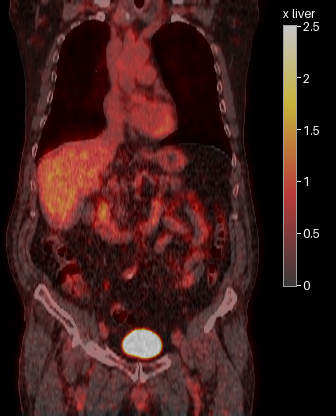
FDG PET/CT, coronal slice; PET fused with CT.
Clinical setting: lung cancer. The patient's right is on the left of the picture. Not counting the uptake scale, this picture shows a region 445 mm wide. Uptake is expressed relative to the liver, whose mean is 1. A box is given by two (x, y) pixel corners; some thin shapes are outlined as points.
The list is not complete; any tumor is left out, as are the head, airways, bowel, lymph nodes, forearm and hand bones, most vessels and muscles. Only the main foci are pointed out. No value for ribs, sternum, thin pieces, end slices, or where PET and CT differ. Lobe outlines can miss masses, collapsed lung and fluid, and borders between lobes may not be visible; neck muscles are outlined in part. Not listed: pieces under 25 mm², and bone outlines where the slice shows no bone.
The plane lies in the middle of the trunk.
[{"structure": "urinary bladder", "location": "(122, 332)-(158, 359)", "uptake": "peak over 2.5 x liver, where the scale ends"}, {"structure": "gallbladder", "location": "(83, 203)-(94, 221)", "uptake": "mean uptake 0.4 times the liver's"}, {"structure": "liver", "location": "(37, 138)-(115, 230)", "uptake": "here 1.0 times the whole liver's mean"}, {"structure": "left lower lobe", "location": "(161, 109)-(231, 155)", "uptake": "mean uptake 0.1 times the liver's"}, {"structure": "right lower lobe", "location": "(36, 125)-(102, 159)", "uptake": "mean uptake 0.3 times the liver's"}, {"structure": "right middle lobe", "location": "(43, 81)-(106, 133)", "uptake": "mean uptake 0.2 times the liver's"}, {"structure": "left upper lobe", "location": "(152, 22)-(218, 127)", "uptake": "mean uptake 0.2 times the liver's"}, {"structure": "right upper lobe", "location": "(56, 22)-(109, 83)", "uptake": "mean uptake 0.2 times the liver's"}, {"structure": "pancreas", "location": "(160, 175)-(186, 193) and (116, 206)-(124, 218)", "uptake": "mean uptake 0.4 times the liver's"}, {"structure": "stomach", "location": "(144, 147)-(186, 174)", "uptake": "mean uptake 0.6 times the liver's"}, {"structure": "left thyroid lobe", "location": "(135, 6)-(145, 15)"}, {"structure": "right thyroid lobe", "location": "(129, 3)-(134, 15)"}, {"structure": "myocardium", "location": "(139, 103)-(176, 140)", "uptake": "mean uptake 0.8 times the liver's"}, {"structure": "left atrium", "location": "(128, 103)-(153, 127)", "uptake": "mean uptake 0.7 times the liver's"}, {"structure": "right atrium", "location": "(102, 94)-(123, 130)", "uptake": "mean uptake 0.7 times the liver's"}, {"structure": "left ventricle", "location": "(140, 106)-(166, 133)", "uptake": "mean uptake 0.8 times the liver's"}, {"structure": "aorta", "location": "(119, 44)-(148, 93) and (131, 94)-(139, 99)", "uptake": "mean uptake 0.7 times the liver's"}, {"structure": "left external iliac or femoral artery", "location": "(176, 332)-(181, 337)"}, {"structure": "right common iliac artery", "location": "(124, 266)-(135, 277)"}, {"structure": "right iliac artery", "location": "(99, 322)-(104, 327)"}, {"structure": "left external iliac or femoral vein", "location": "(171, 335)-(180, 346)"}, {"structure": "right external iliac vein", "location": "(99, 328)-(107, 340)"}, {"structure": "inferior vena cava", "location": "(101, 125)-(123, 146)", "uptake": "mean uptake 0.6 times the liver's"}, {"structure": "portal and splenic vein", "location": "(108, 181)-(119, 190) and (101, 169)-(108, 174) and (164, 185)-(167, 190)"}, {"structure": "pulmonary artery", "location": "(135, 66)-(154, 83)", "uptake": "mean uptake 0.7 times the liver's"}, {"structure": "right gluteus minimus", "location": "(40, 310)-(51, 327)"}, {"structure": "left iliopsoas", "location": "(184, 294)-(222, 381)", "uptake": "mean uptake 0.3 times the liver's"}, {"structure": "right iliopsoas", "location": "outline (56, 297) (71, 303) (71, 306) (75, 307) (76, 310) (82, 310) (83, 313) (87, 313) (96, 328) (96, 337) (93, 340) (83, 340) (80, 337) (78, 325) (67, 312) (60, 309) (56, 302) and (63, 360)-(77, 381)", "uptake": "mean uptake 0.2 times the liver's"}, {"structure": "left ilium", "location": "outline (227, 288) (231, 288) (235, 294) (235, 302) (232, 303) (231, 309) (227, 309) (222, 315) (216, 315) (209, 331) (205, 331) (208, 319) (215, 316) (219, 307) (222, 306)", "uptake": "mean uptake 0.3 times the liver's"}, {"structure": "left pubic bone", "location": "(140, 357)-(170, 381)", "uptake": "mean uptake 0.3 times the liver's"}, {"structure": "right ilium", "location": "outline (39, 285) (44, 285) (56, 306) (63, 310) (64, 313) (68, 313) (74, 322) (76, 334) (83, 346) (80, 343) (72, 346) (74, 335) (69, 334) (65, 325) (55, 315) (51, 315) (39, 299) (36, 299) (34, 294)", "uptake": "mean uptake 0.3 times the liver's"}, {"structure": "right acetabulum and pubic bone", "location": "outline (89, 341) (93, 341) (102, 350) (106, 350) (107, 347) (108, 350) (115, 353) (116, 357) (123, 360) (127, 366) (137, 366) (136, 381) (133, 381) (133, 378) (123, 368) (118, 368) (117, 365) (108, 365) (107, 362) (101, 362) (96, 356) (89, 356) (89, 353) (86, 352) (86, 344)", "uptake": "mean uptake 0.4 times the liver's"}, {"structure": "left clavicle", "location": "(173, 0)-(183, 2)"}, {"structure": "right clavicle", "location": "(94, 0)-(108, 8)"}, {"structure": "right ribs", "location": "(91, 13)-(104, 21) and (72, 25)-(77, 27) and (58, 34)-(63, 43) and (53, 53)-(58, 62) and (52, 72)-(55, 80) and (47, 91)-(52, 102) and (40, 116)-(46, 127) and (32, 144)-(36, 155) and (31, 181)-(34, 190)"}, {"structure": "left ribs", "location": "(171, 16)-(185, 21) and (198, 28)-(203, 37) and (211, 44)-(216, 52) and (214, 66)-(219, 71) and (217, 81)-(221, 93) and (219, 100)-(224, 112) and (225, 125)-(229, 137) and (232, 153)-(235, 165) and (234, 185)-(237, 193)"}]